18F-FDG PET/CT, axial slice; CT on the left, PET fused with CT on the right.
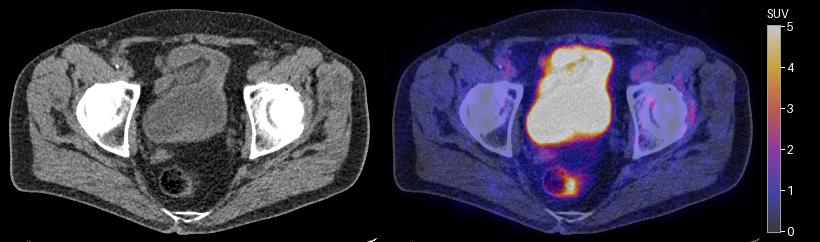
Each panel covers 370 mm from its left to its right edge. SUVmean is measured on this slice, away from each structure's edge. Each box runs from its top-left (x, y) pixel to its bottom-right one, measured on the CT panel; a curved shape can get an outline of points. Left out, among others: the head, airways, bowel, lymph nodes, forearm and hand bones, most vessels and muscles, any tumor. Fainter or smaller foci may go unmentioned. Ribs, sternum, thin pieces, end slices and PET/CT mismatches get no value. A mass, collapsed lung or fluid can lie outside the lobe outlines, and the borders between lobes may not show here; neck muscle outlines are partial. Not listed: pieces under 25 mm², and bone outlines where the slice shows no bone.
The slice passes through the pelvis.
Structures:
Urinary bladder: (143, 52) to (229, 142) and (167, 47) to (202, 67); peak above SUV 5, the top of the scale
Left external iliac or femoral artery: (260, 61) to (270, 70)
Right external iliac or femoral artery: (111, 57) to (124, 67)
Left external iliac or femoral vein: (246, 65) to (261, 79)
Right external iliac or femoral vein: (122, 63) to (133, 76)
Left gluteus maximus: outline (343, 138) (347, 145) (344, 159) (327, 181) (236, 216) (220, 216) (220, 209) (243, 186) (280, 166) (327, 151); SUVmean 0.6
Right gluteus maximus: outline (37, 138) (118, 172) (153, 203) (158, 213) (143, 216) (75, 185) (43, 177) (34, 167); SUVmean 0.5
Left gluteus medius: (313, 85) to (347, 150); SUVmean 0.5
Right gluteus medius: (28, 77) to (62, 141); SUVmean 0.6
Left gluteus minimus: outline (322, 80) (329, 81) (332, 86) (329, 107) (318, 130) (310, 139) (303, 141) (303, 132) (316, 111); SUVmean 0.6
Right gluteus minimus: outline (60, 83) (64, 83) (67, 88) (68, 105) (84, 129) (87, 135) (85, 137) (72, 131) (57, 108) (56, 92); SUVmean 0.7
Left iliopsoas: (260, 56) to (307, 82); SUVmean 0.9
Right iliopsoas: (76, 54) to (121, 80); SUVmean 0.9
Left ilium and acetabulum: (244, 82) to (303, 158); SUVmean 1.0
Right ilium and acetabulum: (77, 80) to (139, 156); SUVmean 0.7
Coccyx or lowest sacrum: (163, 209) to (208, 221)
Left femur: (269, 95) to (305, 127)
Right femur: (84, 95) to (113, 123)
There is also increased uptake at (183, 179) to (191, 193) (peak above SUV 5, the top of the scale).